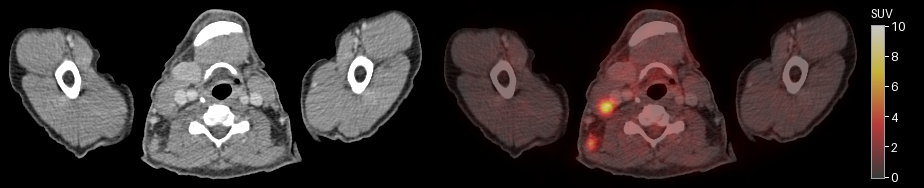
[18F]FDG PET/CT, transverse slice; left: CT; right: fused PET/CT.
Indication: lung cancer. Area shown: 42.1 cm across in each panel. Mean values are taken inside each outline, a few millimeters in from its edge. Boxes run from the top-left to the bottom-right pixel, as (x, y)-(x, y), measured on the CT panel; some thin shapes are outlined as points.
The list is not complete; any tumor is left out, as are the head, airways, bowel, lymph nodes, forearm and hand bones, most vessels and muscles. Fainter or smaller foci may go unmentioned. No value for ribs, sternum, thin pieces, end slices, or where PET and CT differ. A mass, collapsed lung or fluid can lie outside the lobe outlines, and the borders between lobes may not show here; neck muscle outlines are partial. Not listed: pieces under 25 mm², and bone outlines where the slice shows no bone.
Level of the middle cervical spine.
| Structure | Location | Uptake |
|---|---|---|
| left deep back muscles (part) | (227, 141)-(245, 158) | SUVmean about 1.1 |
| right deep back muscles (part) | (192, 147)-(208, 158) | - |
| left humerus | (348, 55)-(372, 92) | SUVmean about 0.7 |
| right humerus | (55, 60)-(80, 97) | SUVmean about 0.7 |
| cervical vertebrae (parts of two levels) | (208, 106)-(229, 119) and (204, 114)-(210, 124) and (225, 114)-(234, 125) and outline (193, 121) (203, 126) (216, 140) (226, 137) (231, 128) (242, 121) (247, 121) (249, 125) (247, 130) (230, 134) (220, 145) (216, 145) (215, 141) (204, 133) (190, 133) (188, 126) | - |
Focal uptake at the level of the middle of the neck, far right of the midline, at (162, 98)-(180, 115): peak SUV 8.2 in this picture. There is a focus of increased uptake at the level of the middle of the neck, far right of the midline (peak SUV 5.2 in this picture), at (152, 137)-(161, 149).